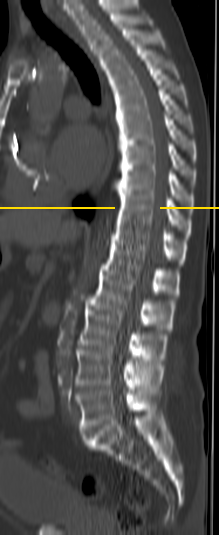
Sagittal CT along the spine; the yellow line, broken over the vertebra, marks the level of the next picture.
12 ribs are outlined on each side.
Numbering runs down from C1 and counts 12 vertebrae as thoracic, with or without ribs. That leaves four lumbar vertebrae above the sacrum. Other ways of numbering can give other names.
Level: T10.
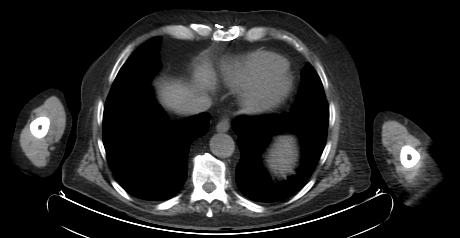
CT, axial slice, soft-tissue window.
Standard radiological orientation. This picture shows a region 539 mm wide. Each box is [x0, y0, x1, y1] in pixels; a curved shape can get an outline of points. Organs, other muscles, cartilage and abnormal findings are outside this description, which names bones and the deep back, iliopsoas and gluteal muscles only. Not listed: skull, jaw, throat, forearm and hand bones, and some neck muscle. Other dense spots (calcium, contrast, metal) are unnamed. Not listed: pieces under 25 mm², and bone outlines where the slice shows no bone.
Part of T9: [207, 210, 211, 216]. T10 vertebra: [190, 153, 228, 206]. Left 6th rib: [318, 66, 327, 88]. Left 7th rib at [329, 104, 334, 125]. Left 8th rib at [321, 144, 329, 163]. The left 9th rib is at [287, 180, 313, 203]. Left 10th rib at [238, 197, 264, 211]. The right 6th rib is at [109, 50, 126, 81]. Right 7th rib: [98, 102, 102, 124]. Right 8th rib at [98, 140, 104, 158]. The right 9th rib is at [112, 182, 129, 199]. The right 10th rib is at [156, 197, 178, 208]. Sternum: [214, 31, 229, 39]. The left humerus is at [401, 146, 419, 167]. Right humerus at [30, 117, 49, 137]. Left deep back muscles at [213, 203, 249, 217]. The right deep back muscles are at [172, 203, 205, 215].